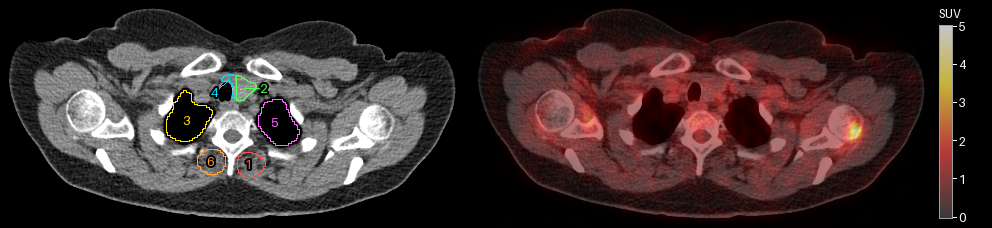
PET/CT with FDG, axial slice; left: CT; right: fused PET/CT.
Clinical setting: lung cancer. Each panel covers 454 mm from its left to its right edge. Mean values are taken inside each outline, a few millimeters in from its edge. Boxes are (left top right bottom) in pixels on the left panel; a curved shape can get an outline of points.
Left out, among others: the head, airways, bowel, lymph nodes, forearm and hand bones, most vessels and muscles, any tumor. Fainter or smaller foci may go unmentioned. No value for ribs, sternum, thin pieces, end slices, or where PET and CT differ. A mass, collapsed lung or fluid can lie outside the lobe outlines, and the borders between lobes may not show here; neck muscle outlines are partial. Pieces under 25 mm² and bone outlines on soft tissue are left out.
Level of the thoracic inlet.
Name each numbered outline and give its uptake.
1: left deep back muscles, SUVmean 0.5
2: left thyroid lobe, SUVmean 1.1
3: right upper lobe, SUVmean 0.4
4: right thyroid lobe
5: left upper lobe, SUVmean 0.4
6: right deep back muscles, SUVmean 0.6
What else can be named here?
Left clavicle: (248 59 282 80); SUVmean 0.9
Right clavicle: (180 54 219 77); SUVmean 1.0
Left humerus: (357 104 393 143); SUVmean 1.6
Right humerus: (66 89 105 132); SUVmean 0.7
Left scapula: outline 355,127 374,144 356,151 362,165 354,179 345,183 352,155 346,150 331,156 328,154 332,140 349,135; SUVmean 0.9
Right scapula: (89 116 133 139) and (96 148 114 171); SUVmean 1.2
Vertebra: (212 112 252 174); SUVmean 1.6
Right ribs: (160 98 172 115) and (152 130 165 143) and (175 147 194 152)
Left ribs: (290 105 302 123) and (301 138 316 151) and (269 150 289 158)